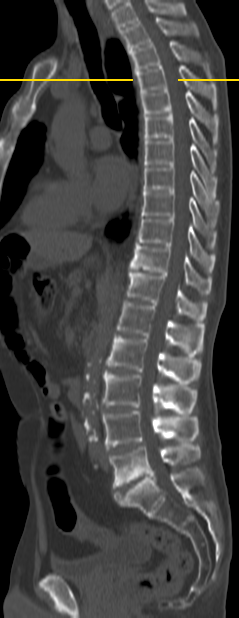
The yellow line on this side view shows where the following axial slice lies.
The slice is at T4.
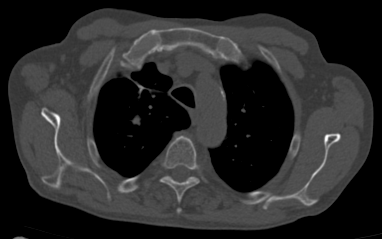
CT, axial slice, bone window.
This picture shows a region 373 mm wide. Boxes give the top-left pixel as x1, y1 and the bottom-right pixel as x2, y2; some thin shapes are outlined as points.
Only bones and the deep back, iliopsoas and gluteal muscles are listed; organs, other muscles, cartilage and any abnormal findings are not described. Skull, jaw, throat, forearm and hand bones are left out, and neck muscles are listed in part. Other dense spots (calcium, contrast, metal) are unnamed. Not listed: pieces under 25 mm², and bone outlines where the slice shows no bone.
| Structure | Location |
|---|---|
| T4 vertebra | x1=164 y1=135 x2=195 y2=168 and outline 162,177 171,177 179,183 195,177 198,182 187,188 179,201 175,189 166,182 159,181 |
| left 2nd rib | x1=259 y1=46 x2=280 y2=71 |
| left 3rd rib | x1=289 y1=132 x2=298 y2=157 |
| left 4th rib | x1=241 y1=191 x2=266 y2=204 |
| right 1st rib | x1=121 y1=43 x2=139 y2=68 |
| right 2nd rib | outline 113,49 112,59 107,66 103,81 88,101 88,94 95,81 96,74 |
| right 3rd rib | x1=87 y1=138 x2=98 y2=167 |
| right 4th rib | x1=119 y1=177 x2=137 y2=191 |
| sternum | x1=159 y1=27 x2=219 y2=53 |
| left scapula | outline 329,133 338,133 340,138 330,146 324,165 307,187 307,194 316,201 306,205 297,199 287,198 273,200 264,207 264,201 272,193 290,194 308,181 324,158 324,136 |
| right scapula | outline 43,108 59,115 58,146 72,162 64,169 58,188 42,179 58,168 54,129 42,116 and x1=79 y1=166 x2=103 y2=183 |
| left deep back muscles | x1=185 y1=188 x2=218 y2=211 |
| right deep back muscles | x1=142 y1=186 x2=174 y2=210 |